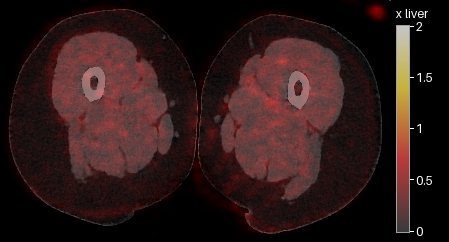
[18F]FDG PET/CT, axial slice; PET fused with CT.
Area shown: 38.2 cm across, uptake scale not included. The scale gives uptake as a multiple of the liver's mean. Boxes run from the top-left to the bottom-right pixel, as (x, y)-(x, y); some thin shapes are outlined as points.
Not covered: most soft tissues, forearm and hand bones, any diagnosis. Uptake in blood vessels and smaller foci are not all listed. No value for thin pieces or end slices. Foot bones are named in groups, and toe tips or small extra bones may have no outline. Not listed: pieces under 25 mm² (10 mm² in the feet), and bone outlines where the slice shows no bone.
Thigh level.
Outlined structures:
- Left femur: (288, 69)-(309, 107); mean uptake 0.2 times the liver's
- Right femur: (82, 65)-(104, 100); mean uptake 0.2 times the liver's